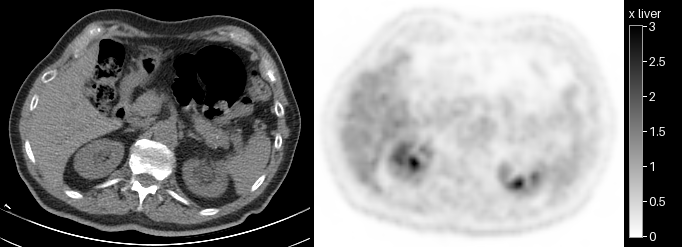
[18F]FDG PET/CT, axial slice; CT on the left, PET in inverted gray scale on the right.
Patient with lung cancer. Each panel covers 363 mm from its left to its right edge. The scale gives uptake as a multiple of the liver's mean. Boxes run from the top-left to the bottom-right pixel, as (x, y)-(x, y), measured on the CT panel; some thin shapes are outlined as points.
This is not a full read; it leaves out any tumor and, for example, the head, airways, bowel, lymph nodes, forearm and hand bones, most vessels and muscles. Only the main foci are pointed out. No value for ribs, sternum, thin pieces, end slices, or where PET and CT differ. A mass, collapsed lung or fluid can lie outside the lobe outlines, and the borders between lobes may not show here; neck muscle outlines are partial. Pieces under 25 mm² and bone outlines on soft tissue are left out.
Abdomen.
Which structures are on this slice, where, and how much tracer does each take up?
| Structure | Location | Uptake |
|---|---|---|
| left adrenal gland | (187, 131)-(199, 139) | - |
| right adrenal gland | (125, 128)-(133, 131) | - |
| gallbladder | (83, 86)-(91, 95) | - |
| left kidney | (182, 159)-(226, 197) | mean uptake 1.3 times the liver's |
| right kidney | (74, 139)-(123, 179) | mean uptake 1.6 times the liver's |
| liver | (31, 43)-(121, 182) | here 1.0 times the whole liver's mean |
| pancreas | (192, 114)-(235, 145) and (131, 90)-(159, 115) | mean uptake 0.6 times the liver's |
| spleen | (223, 134)-(269, 193) | mean uptake 0.8 times the liver's |
| stomach | (131, 48)-(159, 84) | - |
| aorta | (154, 121)-(176, 142) | mean uptake 0.8 times the liver's |
| inferior vena cava | (133, 118)-(149, 126) | - |
| left deep back muscles | (145, 198)-(195, 222) | mean uptake 0.5 times the liver's |
| right deep back muscles | (85, 190)-(136, 212) | mean uptake 0.5 times the liver's |
| vertebrae (parts of two levels) | (141, 141)-(169, 153) and (129, 156)-(169, 179) and outline (134, 182) (137, 182) (143, 188) (151, 186) (156, 188) (153, 193) (149, 192) (144, 196) (140, 207) (139, 193) (132, 189) and (122, 186)-(127, 190) | - |
| right ribs | (42, 71)-(54, 81) and (30, 96)-(36, 109) and (26, 142)-(33, 162) and (99, 180)-(115, 186) and (66, 191)-(81, 198) | - |
| left ribs | (269, 73)-(273, 79) and (275, 103)-(283, 116) and (275, 136)-(281, 148) and (252, 177)-(264, 190) and (169, 191)-(186, 203) and (200, 209)-(217, 214) | - |
On PET there is increased uptake at (199, 179)-(208, 188), in or next to the left kidney (peak uptake 2.9 times the liver's mean). Increased uptake in or close to the right kidney lies at (83, 156)-(87, 163) and (94, 157)-(104, 169); highest among them: peak above 3 times the liver's mean, the top of the scale.